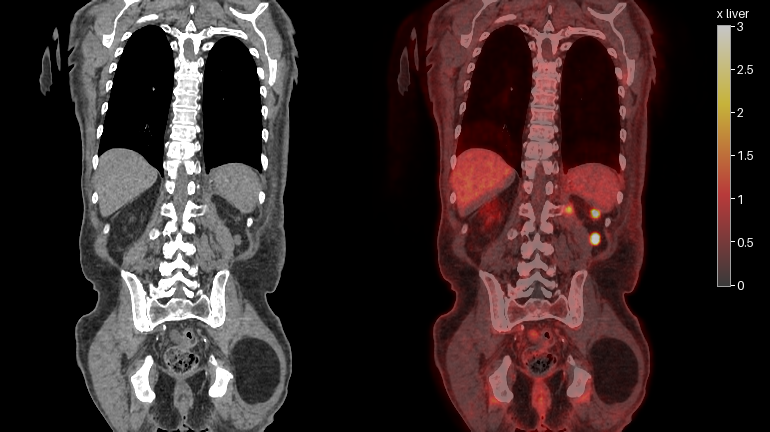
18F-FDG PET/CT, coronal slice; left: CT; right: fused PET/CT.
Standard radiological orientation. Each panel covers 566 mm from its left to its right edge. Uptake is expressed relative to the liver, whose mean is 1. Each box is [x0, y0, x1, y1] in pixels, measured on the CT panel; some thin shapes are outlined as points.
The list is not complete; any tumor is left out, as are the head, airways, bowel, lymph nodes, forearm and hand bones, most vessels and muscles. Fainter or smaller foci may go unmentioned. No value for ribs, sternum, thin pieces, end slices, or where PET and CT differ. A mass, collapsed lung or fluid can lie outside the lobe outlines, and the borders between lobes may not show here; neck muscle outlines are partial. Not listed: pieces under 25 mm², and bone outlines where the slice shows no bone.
The plane lies in the back part of the trunk.
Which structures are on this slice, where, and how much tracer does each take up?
| Structure | Location | Uptake |
|---|---|---|
| right kidney | [130, 218, 133, 222] | - |
| liver | [95, 149, 156, 217] | mean uptake on this slice 1.0 times the whole liver's mean |
| left lower lobe | [203, 38, 261, 172] | mean uptake 0.2 times the liver's |
| right lower lobe | [98, 45, 173, 175] | mean uptake 0.3 times the liver's |
| right upper lobe | [121, 28, 167, 61] | mean uptake 0.2 times the liver's |
| spleen | [214, 164, 258, 214] | mean uptake 0.8 times the liver's |
| left deep back muscles | [192, 226, 218, 270] and [194, 6, 213, 30] | mean uptake 0.4 times the liver's |
| right deep back muscles | [168, 4, 188, 30] and [150, 252, 160, 267] | mean uptake 0.5 times the liver's |
| left gluteus maximus | [244, 305, 275, 345] and [227, 400, 253, 424] | mean uptake 0.4 times the liver's |
| right gluteus maximus | [90, 313, 128, 428] | mean uptake 0.4 times the liver's |
| left gluteus medius | [226, 278, 241, 330] | mean uptake 0.3 times the liver's |
| right gluteus medius | [118, 283, 133, 346] | mean uptake 0.3 times the liver's |
| left ilium | [209, 269, 228, 327] | mean uptake 0.5 times the liver's |
| left ischium | [209, 356, 232, 396] | mean uptake 0.4 times the liver's |
| right ilium | [121, 269, 149, 331] | mean uptake 0.5 times the liver's |
| right hip bone | [131, 356, 155, 402] | mean uptake 0.4 times the liver's |
| sacrum | [147, 284, 211, 328] and [183, 287, 194, 298] and [197, 290, 202, 293] | mean uptake 0.5 times the liver's |
| left scapula | outline 261,3 267,3 267,6 255,19 255,25 264,37 267,55 274,59 276,63 275,77 272,84 268,82 268,57 265,53 262,38 250,21 237,17 231,9 243,15 250,15 | mean uptake 0.4 times the liver's |
| right scapula | outline 123,0 139,0 136,0 135,2 131,3 123,10 115,22 114,36 112,43 109,47 107,47 103,44 103,35 111,34 114,30 115,19 125,6 | mean uptake 0.5 times the liver's |
| vertebrae (parts of 16 levels) | [190, 6, 193, 12] and [186, 21, 195, 30] and [171, 28, 208, 43] and [179, 41, 185, 61] and [194, 41, 198, 53] and [179, 62, 198, 77] and [175, 78, 197, 93] and [174, 92, 197, 107] and [173, 108, 196, 123] and [170, 124, 195, 141] and [168, 142, 193, 157] and [167, 161, 179, 178] and [186, 161, 193, 173] and [166, 182, 173, 192] and [188, 182, 194, 194] and [183, 201, 206, 230] and [161, 202, 176, 230] and [163, 221, 170, 235] and [189, 223, 194, 233] and [150, 228, 158, 238] and [168, 234, 190, 258] and [163, 243, 167, 257] and [190, 245, 195, 254] and [164, 255, 195, 274] and [159, 262, 164, 274] and outline 177,272 180,272 187,280 193,283 196,281 196,286 193,289 186,285 183,280 177,279 166,289 167,287 163,280 173,278 | mean uptake 0.6 times the liver's |
| right ribs | [139, 16, 156, 21] and [161, 25, 170, 31] and [121, 32, 131, 40] and [171, 41, 177, 49] and [115, 48, 121, 56] and [175, 57, 179, 66] and [109, 63, 116, 72] and [107, 81, 111, 91] and [102, 103, 108, 113] and [97, 124, 102, 138] and [92, 155, 97, 167] and [92, 192, 96, 203] and [103, 224, 108, 232] | - |
| left ribs | [210, 28, 246, 39] and [202, 42, 211, 49] and [249, 48, 257, 56] and [198, 57, 203, 66] and [257, 67, 263, 78] and [199, 75, 201, 80] and [261, 86, 265, 97] and [262, 107, 266, 119] and [197, 126, 198, 131] and [263, 129, 267, 141] and [195, 142, 199, 150] and [262, 155, 267, 169] and [195, 163, 200, 172] and [259, 192, 264, 203] and [247, 218, 251, 225] | - |
Further areas of uptake in the abdomen or pelvis: [233, 233, 241, 244] and [233, 209, 240, 217]; highest among them: peak over 3 x liver, where the scale ends.